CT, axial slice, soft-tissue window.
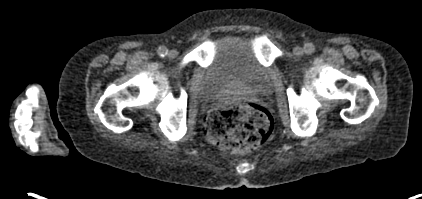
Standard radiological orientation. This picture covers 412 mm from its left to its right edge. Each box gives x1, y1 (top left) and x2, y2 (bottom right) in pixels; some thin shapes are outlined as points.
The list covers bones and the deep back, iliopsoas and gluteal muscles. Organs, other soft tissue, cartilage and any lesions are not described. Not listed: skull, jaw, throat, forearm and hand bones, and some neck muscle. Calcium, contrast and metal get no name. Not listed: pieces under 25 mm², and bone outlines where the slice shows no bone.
Pelvis.
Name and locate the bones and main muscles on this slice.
[{"structure": "left ischium", "location": "x1=287 y1=88 x2=320 y2=136"}, {"structure": "left pubic bone", "location": "x1=252 y1=35 x2=280 y2=65"}, {"structure": "right ischium", "location": "x1=156 y1=89 x2=186 y2=142"}, {"structure": "right superior pubic ramus", "location": "x1=181 y1=40 x2=215 y2=67"}, {"structure": "coccyx or lowest sacrum", "location": "x1=236 y1=163 x2=248 y2=173"}, {"structure": "left femur", "location": "x1=306 y1=64 x2=378 y2=123"}, {"structure": "right femur", "location": "x1=95 y1=68 x2=167 y2=132"}, {"structure": "left gluteus maximus", "location": "x1=266 y1=128 x2=365 y2=167"}, {"structure": "right gluteus maximus", "location": "x1=115 y1=134 x2=215 y2=170"}, {"structure": "left iliopsoas", "location": "x1=321 y1=48 x2=345 y2=67"}, {"structure": "right iliopsoas", "location": "x1=127 y1=52 x2=149 y2=68"}]